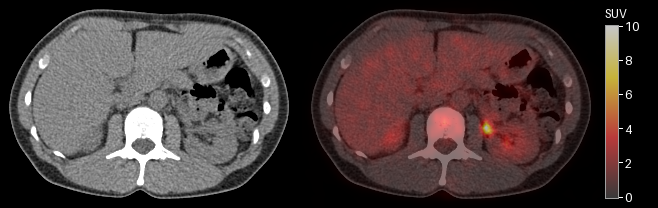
18F-FDG PET/CT, transverse slice; left: CT; right: fused PET/CT.
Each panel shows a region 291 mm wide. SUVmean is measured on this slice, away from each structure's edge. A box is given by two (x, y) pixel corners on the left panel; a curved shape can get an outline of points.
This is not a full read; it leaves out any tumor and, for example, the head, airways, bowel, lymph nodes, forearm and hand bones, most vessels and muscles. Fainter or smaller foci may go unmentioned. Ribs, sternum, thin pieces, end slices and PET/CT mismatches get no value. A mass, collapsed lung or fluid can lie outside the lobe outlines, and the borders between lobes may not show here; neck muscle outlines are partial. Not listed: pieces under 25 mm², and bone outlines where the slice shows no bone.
Abdominal level.
[{"structure": "left kidney", "location": "(185, 122)-(236, 162)", "uptake": "mean SUV 1.9"}, {"structure": "right kidney", "location": "(85, 132)-(99, 147)"}, {"structure": "liver", "location": "(33, 26)-(221, 153)", "uptake": "mean SUV 1.6"}, {"structure": "pancreas", "location": "(133, 68)-(189, 88)", "uptake": "mean SUV 1.7"}, {"structure": "stomach with its contents", "location": "(190, 48)-(233, 82)", "uptake": "mean SUV 1.2"}, {"structure": "aorta", "location": "(148, 91)-(167, 107)", "uptake": "mean SUV 1.3"}, {"structure": "IVC", "location": "(117, 86)-(142, 102)", "uptake": "mean SUV 1.4"}, {"structure": "left paraspinal muscles", "location": "(147, 160)-(218, 191)", "uptake": "mean SUV 0.5"}, {"structure": "right paraspinal muscles", "location": "(68, 160)-(136, 190)", "uptake": "mean SUV 0.5"}, {"structure": "left psoas muscle", "location": "(165, 115)-(178, 147)", "uptake": "mean SUV 0.7"}, {"structure": "right psoas muscle", "location": "(108, 117)-(121, 148)", "uptake": "mean SUV 0.6"}, {"structure": "vertebra", "location": "outline (135, 108) (148, 108) (159, 114) (162, 121) (160, 144) (164, 150) (179, 157) (146, 159) (140, 184) (137, 183) (140, 162) (134, 156) (106, 158) (126, 146) (126, 116)", "uptake": "mean SUV 2.6"}, {"structure": "right ribs", "location": "(25, 91)-(30, 104) and (31, 126)-(38, 139)"}, {"structure": "left ribs", "location": "(264, 102)-(269, 111) and (254, 129)-(258, 141)"}]
On PET there is increased uptake at (179, 121)-(191, 134), in or next to the left kidney (peak above the display maximum of SUV 10).